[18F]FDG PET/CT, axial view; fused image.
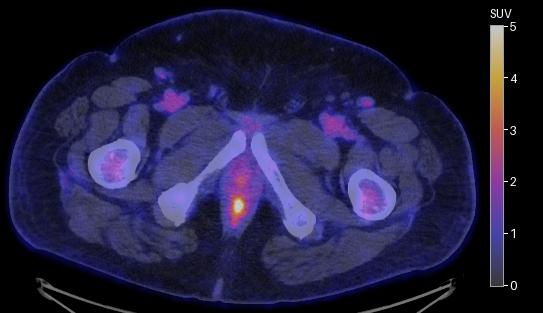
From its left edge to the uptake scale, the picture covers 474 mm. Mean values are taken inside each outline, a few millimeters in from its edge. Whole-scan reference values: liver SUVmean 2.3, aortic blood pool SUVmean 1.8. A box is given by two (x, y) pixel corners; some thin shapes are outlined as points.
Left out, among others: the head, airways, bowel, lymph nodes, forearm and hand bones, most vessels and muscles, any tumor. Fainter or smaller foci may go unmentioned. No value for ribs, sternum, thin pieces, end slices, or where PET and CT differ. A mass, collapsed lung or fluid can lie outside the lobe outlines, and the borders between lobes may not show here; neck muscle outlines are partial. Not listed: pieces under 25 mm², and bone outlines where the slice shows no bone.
The slice passes through the pelvis.
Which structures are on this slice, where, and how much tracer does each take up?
| Structure | Location | Uptake |
|---|---|---|
| left gluteus maximus | (265, 226)-(402, 282) | SUVmean about 0.4 |
| right gluteus maximus | (67, 188)-(194, 261) | SUVmean about 0.4 |
| left iliopsoas | (351, 143)-(373, 167) | SUVmean about 0.6 |
| right iliopsoas | (123, 106)-(149, 139) | SUVmean about 0.7 |
| left ischium and pubic bone | outline (256, 131) (263, 135) (267, 152) (290, 193) (314, 215) (311, 231) (305, 236) (293, 235) (285, 225) (284, 208) (251, 148) | SUVmean about 0.9 |
| right ischium and pubic bone | outline (236, 131) (242, 131) (244, 135) (243, 149) (202, 177) (182, 221) (176, 225) (164, 215) (159, 197) (175, 185) (188, 184) (199, 177) | SUVmean about 0.8 |
| left femur | (347, 168)-(395, 220) | SUVmean about 1.2 |
| right femur | (88, 139)-(140, 188) | SUVmean about 1.1 |
There is also increased uptake at (234, 199)-(242, 212) (peak over SUV 5, where the scale ends), outside the named organs.